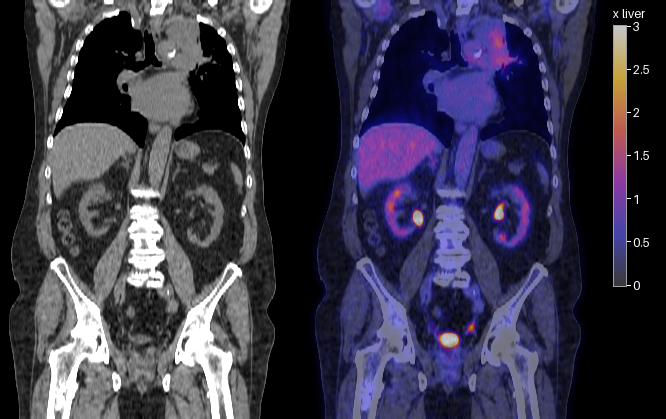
PET/CT with FDG, coronal reformat; left: CT; right: fused PET/CT.
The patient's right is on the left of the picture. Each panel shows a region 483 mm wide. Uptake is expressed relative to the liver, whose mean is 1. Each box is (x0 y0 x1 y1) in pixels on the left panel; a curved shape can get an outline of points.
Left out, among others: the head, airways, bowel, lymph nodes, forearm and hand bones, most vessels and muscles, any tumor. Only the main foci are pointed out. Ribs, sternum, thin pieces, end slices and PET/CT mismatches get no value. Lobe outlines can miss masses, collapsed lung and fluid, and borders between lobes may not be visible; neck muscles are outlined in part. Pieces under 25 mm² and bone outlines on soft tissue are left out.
The plane lies in the middle of the trunk.
Outlined structures:
- Left adrenal: (173 163 179 180)
- Right adrenal: (121 156 130 168)
- Bladder: (135 335 149 343)
- Left kidney: outline 199,184 208,184 209,188 213,188 223,206 219,234 208,246 199,246 198,243 191,243 186,234 187,228 192,228 193,234 200,238 201,241 204,241 211,234 211,225 214,221 211,209 214,206 206,202 202,193 193,193 188,199 184,199 186,191 195,191; about 1.0 x liver
- Right kidney: (79 184 109 237); about 1.2 x liver
- Liver: (52 125 131 199); here 1.1 times the whole liver's mean
- Lower lobe of the left lung: (175 84 243 143); about 0.2 x liver
- Lower lobe of the right lung: (54 94 146 146); about 0.3 x liver
- Middle lobe of the right lung: (69 78 119 99); about 0.2 x liver
- Upper lobe of the left lung: (190 22 234 93); about 0.2 x liver
- Upper lobe of the right lung: (73 13 142 83); about 0.2 x liver
- Pancreas: (204 169 213 174)
- Spleen: (230 163 243 190)
- Stomach with its contents: (175 141 199 158); about 0.5 x liver
- Left atrium: (135 78 185 118); about 0.7 x liver
- Aorta: (149 125 172 183) and (159 25 194 55); about 0.8 x liver
- Left iliac vein: (159 285 177 312)
- Right iliac vein: (114 275 124 296)
- IVC: (129 144 133 149)
- Portal or splenic vein: (203 163 215 168)
- Pulmonary artery: (171 53 189 68) and (120 72 139 83); about 0.8 x liver
- Left gluteus medius: (226 278 247 343); about 0.3 x liver
- Right gluteus medius: (36 272 61 349); about 0.3 x liver
- Left gluteus minimus: (212 300 227 346); about 0.2 x liver
- Right gluteus minimus: (53 288 76 346); about 0.3 x liver
- Left iliopsoas muscle: outline 165,228 169,228 170,234 187,260 191,269 191,280 195,294 199,294 205,285 210,285 214,278 219,278 213,293 210,293 203,302 194,305 193,309 188,309 186,303 183,302 173,287 167,268 164,246; about 0.2 x liver
- Right iliopsoas muscle: outline 118,231 122,231 123,235 120,265 112,287 101,302 96,305 95,302 91,302 88,299 85,293 79,290 75,284 75,275 76,278 82,281 83,285 87,285 88,288 94,287 94,275 97,266 102,256 107,252 108,247 117,237; about 0.3 x liver
- Left iliac bone and acetabulum: outline 232,263 240,269 241,274 236,275 232,284 223,291 215,303 209,322 212,340 192,340 191,343 187,344 186,352 191,356 191,365 187,365 186,362 175,362 175,350 186,324 187,316 191,310 195,309 195,306 199,306 203,300 206,300 213,293 220,284 225,269 227,266 231,266; about 0.3 x liver
- Left ischiopubic ramus and ischium: (162 375 169 390)
- Right iliac bone and acetabulum: outline 58,256 66,263 68,274 80,293 84,294 91,303 97,306 108,350 108,362 94,362 93,356 97,352 97,344 90,337 75,337 72,334 78,321 75,303 64,281 61,280 50,265 53,260 58,259; about 0.4 x liver
- Right ischiopubic ramus and ischium: (113 372 120 390)
- Left clavicle: (209 0 216 5)
- Right clavicle: (105 0 112 2)
- Left femur: (185 338 232 418); about 0.2 x liver
- Right femur: (47 335 96 418); about 0.4 x liver
- Left humerus: (249 0 270 12); about 0.2 x liver
- Right humerus: (50 0 68 5)
- Vertebrae (parts of five levels): (151 0 171 12) and (141 194 150 196) and (135 206 153 212) and (131 216 158 230) and (130 235 159 252) and (133 256 159 277); about 0.5 x liver
- Right ribs: (103 9 117 18) and (86 25 92 33) and (76 41 82 49) and (71 56 77 65) and (68 72 72 80) and (64 88 70 96) and (56 109 62 121) and (48 138 52 146) and (45 166 49 177) and (47 194 50 202)
- Left ribs: (197 16 211 24) and (218 28 224 37) and (227 44 234 52) and (233 63 239 71) and (236 81 241 90) and (238 97 243 108) and (241 122 245 133) and (244 147 249 158) and (247 175 251 187) and (242 206 245 212)
On PET there is increased uptake at (188 203 197 218), in or next to the left kidney (peak above the display maximum of 3 x liver). On PET there is increased uptake at (107 209 116 224), in or next to the right kidney (peak above the display maximum of 3 x liver).
There is a focus of increased uptake in the chest, left of the midline (up to 1.5 x liver), at (193 59 197 62).
Further areas of uptake in the abdomen or pelvis: (163 325 166 330); up to 2.5 x liver.